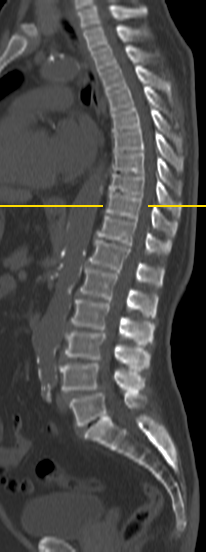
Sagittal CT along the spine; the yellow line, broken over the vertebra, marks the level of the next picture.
The slice is at T10.
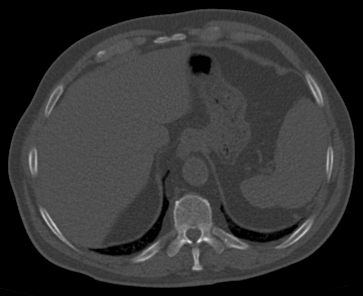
CT, axial slice, bone window.
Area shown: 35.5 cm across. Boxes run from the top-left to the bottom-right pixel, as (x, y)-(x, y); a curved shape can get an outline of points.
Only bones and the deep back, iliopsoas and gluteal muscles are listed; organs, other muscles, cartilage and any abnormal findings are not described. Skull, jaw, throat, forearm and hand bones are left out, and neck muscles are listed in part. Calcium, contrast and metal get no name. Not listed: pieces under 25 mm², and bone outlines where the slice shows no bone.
[{"structure": "part of T9", "location": "(192, 247)-(200, 269)"}, {"structure": "T10 vertebra", "location": "(167, 194)-(223, 255)"}, {"structure": "left 7th rib", "location": "(306, 74)-(323, 106)"}, {"structure": "left 8th rib", "location": "(326, 147)-(332, 181)"}, {"structure": "left 9th rib", "location": "(275, 219)-(312, 247)"}, {"structure": "left 10th rib", "location": "(212, 228)-(246, 248)"}, {"structure": "right 7th rib", "location": "(44, 87)-(61, 116)"}, {"structure": "right 8th rib", "location": "(29, 148)-(37, 176)"}, {"structure": "right 9th rib", "location": "(41, 208)-(78, 250)"}, {"structure": "right 10th rib", "location": "(133, 241)-(160, 261)"}, {"structure": "sternum", "location": "(156, 34)-(184, 42)"}, {"structure": "left deep back muscles", "location": "(201, 248)-(254, 269)"}, {"structure": "right deep back muscles", "location": "(141, 250)-(191, 272)"}]